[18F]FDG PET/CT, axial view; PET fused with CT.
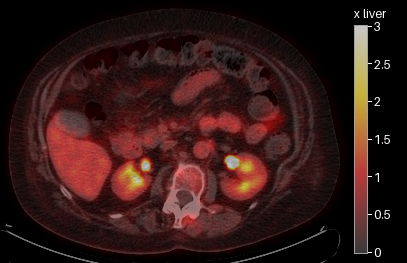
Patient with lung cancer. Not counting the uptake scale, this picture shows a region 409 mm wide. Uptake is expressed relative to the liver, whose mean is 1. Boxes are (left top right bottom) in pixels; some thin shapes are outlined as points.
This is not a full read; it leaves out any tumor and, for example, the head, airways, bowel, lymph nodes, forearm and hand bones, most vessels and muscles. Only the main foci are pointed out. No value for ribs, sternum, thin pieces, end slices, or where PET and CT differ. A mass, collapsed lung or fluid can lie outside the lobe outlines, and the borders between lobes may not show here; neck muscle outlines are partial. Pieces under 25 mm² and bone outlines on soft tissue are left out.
Abdomen.
Gallbladder: (60 111 84 129). Left kidney (220 152 266 200): mean uptake 1.4 times the liver's. Right kidney, (111 161 151 200), mean uptake 1.4 times the liver's. Liver (46 111 111 200): here 1.0 times the whole liver's mean. The pancreas is at (138 129 166 146), mean uptake 0.7 times the liver's. Aorta (193 141 210 158): mean uptake 0.8 times the liver's. The inferior vena cava is at (160 141 175 150). Left deep back muscles (184 213 235 235): mean uptake 0.4 times the liver's. Right deep back muscles, (123 210 169 231), mean uptake 0.3 times the liver's. The left psoas is at (206 173 214 201). The right psoas is at (152 173 160 194). The vertebrae (parts of two levels) are at (163 165 213 217) and (168 203 193 228), mean uptake 0.8 times the liver's. Right ribs at (61 187 70 199) and (110 215 121 218). Left rib at (249 203 255 209).
On PET there is increased uptake at (225 156 239 168), (242 164 250 169) and (242 183 247 189), in or next to the left kidney (highest among them: peak above 3 times the liver's mean, the top of the scale). On PET there is increased uptake at (126 168 141 185) and (141 161 149 170), in or next to the right kidney (brightest of these: peak above 3 times the liver's mean, the top of the scale).